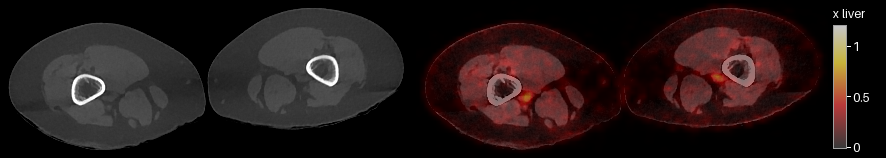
PET/CT with FDG, axial view (bone window); left: CT; right: fused PET/CT.
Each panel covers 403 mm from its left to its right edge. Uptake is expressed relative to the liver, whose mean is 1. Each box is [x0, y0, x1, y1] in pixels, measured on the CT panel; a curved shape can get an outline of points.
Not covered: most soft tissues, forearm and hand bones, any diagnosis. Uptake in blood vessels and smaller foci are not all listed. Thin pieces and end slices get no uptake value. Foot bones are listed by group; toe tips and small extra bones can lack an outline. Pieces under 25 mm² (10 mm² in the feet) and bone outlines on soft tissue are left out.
Thighs.
[{"structure": "left femur", "location": "[306, 53, 339, 86]", "uptake": "about 0.1 x liver"}, {"structure": "right femur", "location": "[71, 73, 106, 105]", "uptake": "about 0.1 x liver"}]